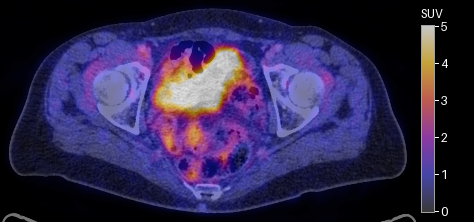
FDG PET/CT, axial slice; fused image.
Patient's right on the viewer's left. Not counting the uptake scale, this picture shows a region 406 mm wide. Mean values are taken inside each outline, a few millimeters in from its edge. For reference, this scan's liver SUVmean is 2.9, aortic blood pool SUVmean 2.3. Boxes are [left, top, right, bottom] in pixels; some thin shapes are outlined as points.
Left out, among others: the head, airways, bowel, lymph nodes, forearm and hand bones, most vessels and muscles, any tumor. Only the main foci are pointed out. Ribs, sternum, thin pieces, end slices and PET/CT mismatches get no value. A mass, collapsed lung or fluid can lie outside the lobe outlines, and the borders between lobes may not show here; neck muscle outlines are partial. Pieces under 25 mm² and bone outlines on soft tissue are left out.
Pelvis.
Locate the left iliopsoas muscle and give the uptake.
At [279, 42, 314, 64]; mean SUV 1.1.
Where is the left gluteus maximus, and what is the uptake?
Outline 361,122 365,124 365,138 357,154 313,161 257,188 239,186 250,170 303,139; mean SUV 0.8.
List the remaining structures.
Right gluteus medius: [46, 70, 74, 121]; mean SUV 0.9
Left gluteus medius: [335, 79, 365, 126]; mean SUV 1.0
Right femur: [92, 67, 128, 105]; mean SUV 0.6
Right external iliac or femoral artery: [138, 44, 145, 51]
Right gluteus minimus: outline 73,73 100,117 89,114 76,104 70,91; mean SUV 1.1
Sacrum: [184, 182, 225, 198]
Right iliopsoas muscle: [104, 39, 138, 60]; mean SUV 1.1
Left gluteus minimus: [320, 75, 346, 118]; mean SUV 1.0
Left external iliac or femoral artery: [275, 44, 282, 51]
Right iliac bone and acetabulum: [99, 62, 149, 134]; mean SUV 0.9
Left iliac bone and acetabulum: [263, 64, 317, 137]; mean SUV 0.8
Right external iliac or femoral vein: [144, 49, 151, 61]
Right gluteus maximus: outline 58,122 109,133 168,170 180,182 182,191 170,191 95,155 62,148 55,140; mean SUV 0.7
Left femur: [288, 70, 324, 107]; mean SUV 0.6
Left external iliac or femoral vein: [266, 49, 274, 61]
Bladder: [193, 55, 228, 98]; peak above the display maximum of SUV 5
Increased uptake in or close to the bladder lies at [159, 50, 239, 110]; peak above the display maximum of SUV 5.